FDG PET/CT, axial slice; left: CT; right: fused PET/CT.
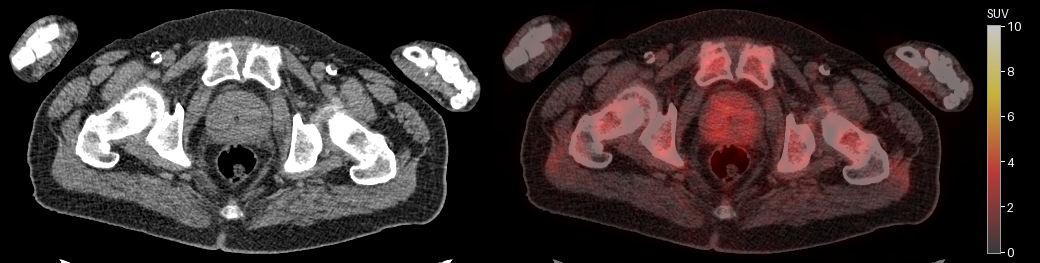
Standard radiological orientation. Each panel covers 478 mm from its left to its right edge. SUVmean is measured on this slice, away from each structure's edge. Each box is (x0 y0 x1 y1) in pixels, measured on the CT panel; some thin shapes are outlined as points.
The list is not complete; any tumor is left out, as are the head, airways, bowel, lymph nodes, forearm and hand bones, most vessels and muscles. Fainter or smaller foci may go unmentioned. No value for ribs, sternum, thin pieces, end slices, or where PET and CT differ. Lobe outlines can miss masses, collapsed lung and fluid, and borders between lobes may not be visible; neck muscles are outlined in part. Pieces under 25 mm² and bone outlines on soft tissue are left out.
Pelvic level.
Anatomy and uptake:
Left femoral artery: (326 64 336 74)
Right femoral artery: (152 52 160 63)
Left femoral vein: (312 62 325 77)
Right femoral vein: (163 52 174 63)
Left gluteus maximus: (255 184 408 226); SUVmean 0.8
Right gluteus maximus: (58 164 205 226); SUVmean 0.7
Left iliopsoas: (341 79 376 123); SUVmean 0.9
Right iliopsoas: (104 62 146 95); SUVmean 0.8
Left ischium: (284 113 320 172); SUVmean 2.0
Left pubic bone: (243 44 280 89); SUVmean 2.3
Right hip bone around the acetabulum: (146 104 190 166); SUVmean 1.9
Right pubic bone: (201 41 239 86); SUVmean 2.7
Coccyx or lowest sacrum: (223 202 239 217)
Left femur: (317 104 396 184); SUVmean 1.4
Right femur: (76 85 165 167); SUVmean 1.5